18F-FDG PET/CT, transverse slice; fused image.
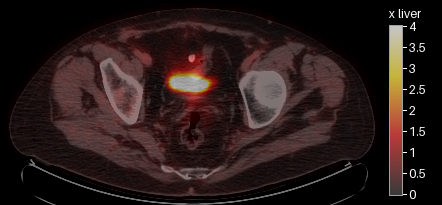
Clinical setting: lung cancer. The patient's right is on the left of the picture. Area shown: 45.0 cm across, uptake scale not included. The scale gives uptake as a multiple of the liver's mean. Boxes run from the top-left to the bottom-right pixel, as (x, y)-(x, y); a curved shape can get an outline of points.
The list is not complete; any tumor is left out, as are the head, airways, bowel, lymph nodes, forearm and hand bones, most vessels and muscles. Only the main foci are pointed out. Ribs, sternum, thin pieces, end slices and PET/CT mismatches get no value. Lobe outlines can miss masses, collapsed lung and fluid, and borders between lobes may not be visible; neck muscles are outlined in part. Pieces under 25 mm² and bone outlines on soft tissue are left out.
Pelvic level.
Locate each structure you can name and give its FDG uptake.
[{"structure": "left external iliac or femoral artery", "location": "(252, 51)-(260, 58)"}, {"structure": "right external iliac or femoral artery", "location": "(134, 50)-(140, 56)"}, {"structure": "left external iliac or femoral vein", "location": "(241, 57)-(252, 70)"}, {"structure": "right external iliac vein", "location": "(140, 53)-(151, 66)"}, {"structure": "left gluteus maximus", "location": "outline (317, 123) (328, 125) (328, 133) (323, 141) (289, 151) (238, 174) (226, 173) (248, 151)", "uptake": "about 0.3 x liver"}, {"structure": "right gluteus maximus", "location": "outline (67, 120) (88, 125) (123, 146) (141, 152) (160, 170) (161, 176) (152, 176) (72, 143) (62, 130) (62, 124)", "uptake": "about 0.3 x liver"}, {"structure": "left gluteus medius", "location": "(302, 82)-(338, 122)"}, {"structure": "right gluteus medius", "location": "(54, 68)-(96, 124)", "uptake": "about 0.3 x liver"}, {"structure": "left gluteus minimus", "location": "(284, 69)-(312, 115)", "uptake": "about 0.2 x liver"}, {"structure": "right gluteus minimus", "location": "outline (82, 61) (90, 65) (94, 80) (114, 115) (101, 110) (84, 88) (78, 71) (78, 65)", "uptake": "about 0.4 x liver"}, {"structure": "left iliopsoas muscle", "location": "(253, 47)-(293, 70)", "uptake": "about 0.3 x liver"}, {"structure": "right iliopsoas muscle", "location": "(93, 46)-(140, 78)", "uptake": "about 0.4 x liver"}, {"structure": "left iliac bone and acetabulum", "location": "(239, 71)-(285, 127)", "uptake": "about 0.1 x liver"}, {"structure": "right iliac bone", "location": "(100, 59)-(142, 123)", "uptake": "about 0.4 x liver"}, {"structure": "sacrum", "location": "(177, 167)-(222, 178) and (162, 166)-(172, 172)"}, {"structure": "left femur", "location": "(261, 85)-(269, 91)"}]
Further areas of uptake in the abdomen or pelvis: (168, 73)-(211, 92); peak above the display maximum of 4 x liver.